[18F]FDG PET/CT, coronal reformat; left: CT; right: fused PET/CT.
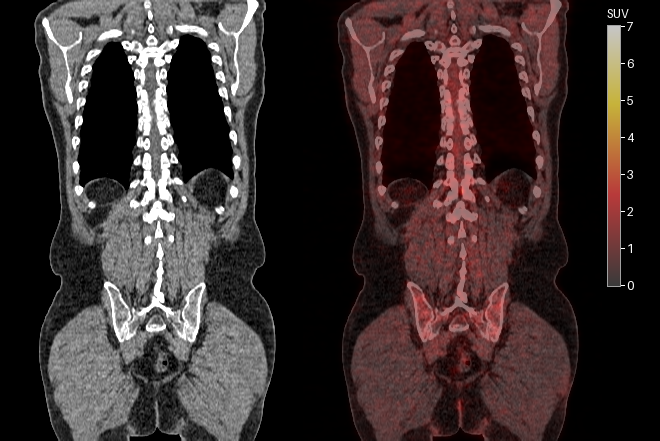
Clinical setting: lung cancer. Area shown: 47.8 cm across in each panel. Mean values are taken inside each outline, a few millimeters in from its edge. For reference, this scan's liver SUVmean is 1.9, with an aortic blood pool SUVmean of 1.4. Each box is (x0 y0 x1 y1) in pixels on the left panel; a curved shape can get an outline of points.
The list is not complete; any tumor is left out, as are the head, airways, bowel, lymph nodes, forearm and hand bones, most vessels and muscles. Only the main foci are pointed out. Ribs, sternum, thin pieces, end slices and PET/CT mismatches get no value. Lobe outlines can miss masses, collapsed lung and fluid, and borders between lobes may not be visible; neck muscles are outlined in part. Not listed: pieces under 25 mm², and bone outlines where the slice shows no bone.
The plane lies in the back part of the trunk.
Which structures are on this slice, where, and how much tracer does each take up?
Left lower lobe, (166 39 231 179), SUVmean 0.4, well below the liver. Right lower lobe, (77 54 136 187), SUVmean 0.4, well below the liver. Left upper lobe at (182 36 205 48). Right upper lobe: (93 43 123 67). Left deep back muscles (164 203 206 305) and (153 0 172 40): SUVmean 0.9. Right deep back muscles (112 216 155 305) and (124 4 146 42): SUVmean 0.8. The left gluteus maximus is at (179 302 261 440), SUVmean 0.6. Right gluteus maximus (51 306 132 440): SUVmean 0.6. Left gluteus medius at (204 295 208 301). Right gluteus medius: (100 291 109 311). The left ilium is at (182 281 203 341), SUVmean 1.5. The right ilium is at (104 281 130 341), SUVmean 1.5. The sacrum is at outline 157,295 163,295 163,301 160,303 165,308 170,308 171,312 179,310 178,318 183,325 184,323 185,339 178,335 176,328 168,320 164,310 158,305 153,305 145,313 134,333 126,339 128,333 127,323 133,316 132,308 135,312 140,312 142,308 151,303 152,297 and (146 317 164 331), SUVmean 1.3. Left scapula, outline 248,0 255,0 257,2 257,7 253,11 249,22 245,27 242,28 237,38 235,59 238,71 238,82 235,93 233,95 231,86 232,83 236,82 237,76 237,69 234,63 236,39 233,33 222,33 222,30 219,29 219,24 221,24 222,27 226,30 235,30 237,32 240,29 245,18 248,8, SUVmean 0.9. Right scapula: outline 43,19 46,19 51,35 63,47 79,37 78,30 83,32 76,46 68,48 66,51 71,94 70,102 65,91 68,76 65,58 58,45 46,33. Vertebrae (parts of 18 levels) (145 0 150 7) and (148 11 151 20) and (148 24 153 33) and (167 26 170 33) and (146 36 156 44) and (131 41 170 57) and (136 58 146 67) and (154 58 163 65) and (141 69 144 85) and (156 71 159 83) and (154 88 163 104) and (140 90 147 104) and (155 105 164 119) and (141 107 150 121) and (157 122 165 134) and (143 124 149 134) and (143 139 148 149) and (161 139 167 149) and (143 154 150 168) and (160 154 169 170) and (141 171 154 200) and (157 171 172 198) and (141 191 147 205) and (166 191 170 202) and (182 197 185 202) and (131 201 138 207) and (149 201 168 222) and (143 214 147 220) and (169 214 174 220) and (155 221 161 237) and (170 236 172 241) and (145 238 148 243) and (157 244 163 258) and (157 261 163 277) and (154 278 160 294): SUVmean 1.4. Right ribs at (98 30 120 40) and (122 41 131 50) and (86 51 98 59) and (128 56 135 63) and (82 66 90 74) and (134 69 139 80) and (79 81 86 91) and (136 84 140 97) and (77 98 84 110) and (137 101 141 112) and (75 116 81 128) and (138 118 142 128) and (72 137 78 149) and (137 137 142 145) and (134 158 140 164) and (73 161 78 174) and (131 180 138 187) and (75 186 81 194) and (88 203 94 207). Left ribs at (176 26 206 35) and (170 39 177 48) and (208 43 217 52) and (164 54 170 61) and (212 56 221 65) and (160 68 166 80) and (216 71 224 82) and (160 83 165 95) and (218 88 227 98) and (163 99 166 110) and (225 107 230 121) and (165 116 168 125) and (230 131 236 143) and (167 133 172 143) and (170 154 176 162) and (232 156 238 168) and (173 178 181 183) and (230 188 236 198) and (216 206 222 213).